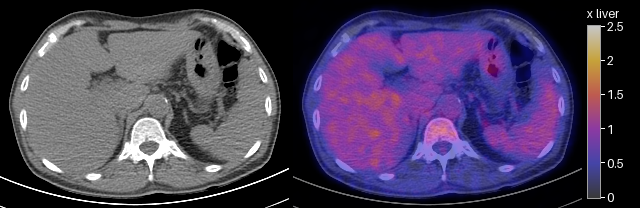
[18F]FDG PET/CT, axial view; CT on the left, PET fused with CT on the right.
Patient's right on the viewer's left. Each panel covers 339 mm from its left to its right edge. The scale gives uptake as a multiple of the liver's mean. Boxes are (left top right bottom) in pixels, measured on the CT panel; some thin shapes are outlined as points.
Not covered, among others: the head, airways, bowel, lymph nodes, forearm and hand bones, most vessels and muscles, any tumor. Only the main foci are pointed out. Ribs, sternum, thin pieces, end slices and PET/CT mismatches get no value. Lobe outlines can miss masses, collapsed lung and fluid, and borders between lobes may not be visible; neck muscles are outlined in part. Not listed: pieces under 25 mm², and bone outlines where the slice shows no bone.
Abdomen.
| Structure | Location | Uptake |
|---|---|---|
| left adrenal gland | (184 110 188 122) | - |
| right adrenal gland | (118 115 124 139) | - |
| liver | (27 28 200 171) | mean uptake on this slice 1.0 times the whole liver's mean |
| spleen | (190 63 263 159) | mean uptake 0.9 times the liver's |
| stomach | (180 35 220 102) | mean uptake 0.8 times the liver's |
| aorta | (146 95 170 117) | mean uptake 0.8 times the liver's |
| inferior vena cava | (114 100 138 116) | - |
| portal and splenic vein | (100 81 121 91) | - |
| left deep back muscles | (155 159 204 184) | mean uptake 0.4 times the liver's |
| right deep back muscles | (101 163 147 187) | mean uptake 0.5 times the liver's |
| vertebra | (130 118 168 179) | mean uptake 1.2 times the liver's |
| right ribs | (21 76 28 90) and (20 110 25 129) and (119 144 130 159) and (43 159 60 172) and (86 174 100 179) | - |
| left ribs | (244 41 249 50) and (259 69 266 82) and (266 98 270 114) and (246 142 259 157) and (170 143 184 157) and (205 166 220 171) | - |